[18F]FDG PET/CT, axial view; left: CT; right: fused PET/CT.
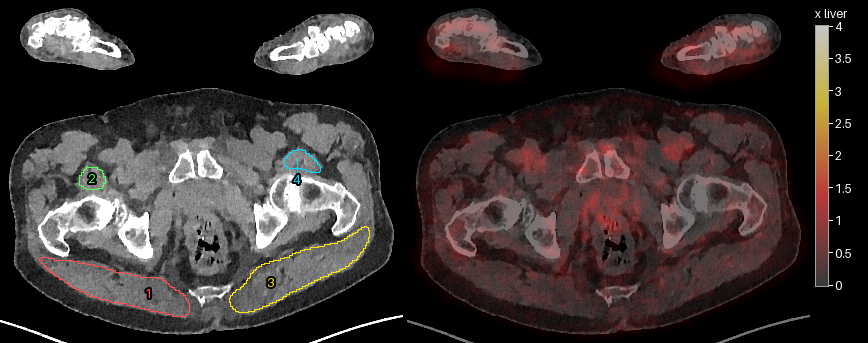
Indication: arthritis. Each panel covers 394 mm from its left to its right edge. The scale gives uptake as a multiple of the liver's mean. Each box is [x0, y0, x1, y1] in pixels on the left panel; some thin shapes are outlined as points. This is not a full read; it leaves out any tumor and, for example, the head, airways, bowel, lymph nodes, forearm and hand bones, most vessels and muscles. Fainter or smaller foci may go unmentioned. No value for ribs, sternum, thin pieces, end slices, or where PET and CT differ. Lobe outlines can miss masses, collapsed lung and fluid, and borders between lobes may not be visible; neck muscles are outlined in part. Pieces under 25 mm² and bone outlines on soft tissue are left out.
The slice passes through the pelvis.
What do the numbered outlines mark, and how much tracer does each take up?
1: right gluteus maximus, mean uptake 0.2 times the liver's
2: right iliopsoas, mean uptake 0.2 times the liver's
3: left gluteus maximus, mean uptake 0.3 times the liver's
4: left iliopsoas, mean uptake 0.3 times the liver's
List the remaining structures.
Left femoral artery: [277, 136, 283, 145]
Right femoral artery: [104, 152, 109, 157]
Left femoral vein: [260, 136, 266, 143]
Right femoral vein: [118, 147, 128, 157]
Left acetabulum and ischium: [253, 203, 286, 248]; mean uptake 0.2 times the liver's
Left pubic bone: [196, 149, 222, 179]; mean uptake 0.6 times the liver's
Right acetabulum and ischium: [118, 212, 152, 259]; mean uptake 0.3 times the liver's
Right pubic bone: [169, 150, 194, 183]; mean uptake 0.5 times the liver's
Coccyx or lowest sacrum: [190, 284, 229, 303]; mean uptake 0.3 times the liver's
Left femur: [270, 174, 359, 233]; mean uptake 0.2 times the liver's
Right femur: [38, 195, 114, 254] and [116, 198, 126, 221]; mean uptake 0.3 times the liver's